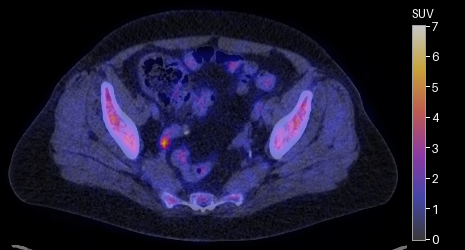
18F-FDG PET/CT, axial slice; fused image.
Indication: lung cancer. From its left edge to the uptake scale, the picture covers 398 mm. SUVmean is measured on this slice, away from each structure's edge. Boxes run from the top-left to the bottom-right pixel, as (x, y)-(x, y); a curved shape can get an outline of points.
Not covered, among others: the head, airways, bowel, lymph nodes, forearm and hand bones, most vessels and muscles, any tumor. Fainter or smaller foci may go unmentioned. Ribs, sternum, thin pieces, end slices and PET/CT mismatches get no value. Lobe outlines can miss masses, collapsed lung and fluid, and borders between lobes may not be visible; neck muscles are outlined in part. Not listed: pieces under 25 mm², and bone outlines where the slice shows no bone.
Pelvis.
Left external iliac artery at (255, 100)-(263, 107). The right external iliac artery is at (149, 102)-(155, 108). Left external iliac vein at (250, 108)-(260, 119). Right external iliac vein: (152, 108)-(158, 119). Left gluteus maximus outline (349, 158) (345, 176) (334, 187) (295, 194) (257, 211) (244, 208) (247, 199) (275, 180) (306, 174): SUVmean 0.7. Right gluteus maximus, outline (59, 149) (88, 158) (145, 186) (157, 195) (165, 208) (153, 211) (124, 194) (67, 178) (55, 159), SUVmean 0.7. Left gluteus medius, (282, 92)-(354, 171), SUVmean 1.0. Right gluteus medius outline (75, 86) (80, 86) (83, 91) (81, 104) (83, 105) (84, 128) (97, 143) (104, 156) (112, 158) (120, 165) (113, 164) (106, 157) (90, 156) (56, 147) (55, 128) (59, 103) (62, 95): SUVmean 0.9. The left gluteus minimus is at outline (319, 91) (328, 92) (328, 97) (317, 131) (305, 147) (293, 151) (309, 125) (313, 100), SUVmean 0.8. Right gluteus minimus, outline (90, 80) (97, 85) (101, 122) (114, 138) (118, 151) (99, 141) (90, 127) (85, 111) (85, 92), SUVmean 0.8. Left iliopsoas, (261, 74)-(311, 122), SUVmean 0.9. Right iliopsoas, (105, 69)-(146, 122), SUVmean 0.8. Left ilium (270, 91)-(311, 157): SUVmean 2.4. Right ilium, (101, 82)-(138, 159), SUVmean 2.6. Sacrum, (161, 192)-(241, 211), SUVmean 1.7.
Further areas of uptake in the abdomen or pelvis: (162, 139)-(167, 146); peak SUV 5.7 in this picture.